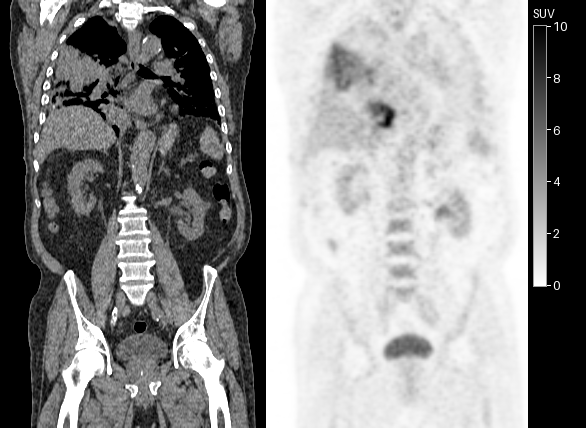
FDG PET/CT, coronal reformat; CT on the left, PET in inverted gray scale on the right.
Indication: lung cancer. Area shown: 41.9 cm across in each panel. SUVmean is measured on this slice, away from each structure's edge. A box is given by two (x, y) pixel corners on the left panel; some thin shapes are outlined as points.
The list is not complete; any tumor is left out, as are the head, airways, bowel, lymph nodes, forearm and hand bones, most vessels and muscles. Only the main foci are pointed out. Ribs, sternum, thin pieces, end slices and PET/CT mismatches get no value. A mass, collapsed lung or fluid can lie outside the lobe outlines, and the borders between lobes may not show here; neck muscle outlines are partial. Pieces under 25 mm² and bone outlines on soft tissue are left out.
The plane lies in the back part of the trunk.
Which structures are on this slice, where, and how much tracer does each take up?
Outlined structures:
- Left adrenal gland: (157, 161)-(168, 174)
- Right adrenal gland: (102, 148)-(107, 155)
- Urinary bladder: (116, 336)-(166, 359); peak SUV 6.5 in this picture
- Left kidney: (177, 188)-(204, 239); SUVmean 2.6
- Right kidney: (68, 158)-(102, 213); SUVmean 2.3
- Liver: (35, 107)-(115, 162); SUVmean 2.4
- Left upper lobe: (150, 17)-(217, 117); SUVmean 1.3
- Right upper lobe: (68, 17)-(125, 65); SUVmean 1.7
- Spleen: (200, 128)-(222, 159) and (159, 124)-(176, 155); SUVmean 2.5
- Left atrium: (127, 90)-(154, 114); SUVmean 2.0
- Aorta: (130, 131)-(154, 190) and (141, 36)-(160, 59); SUVmean 2.1
- Left iliac artery: (160, 298)-(171, 320)
- Right iliac artery: (110, 308)-(117, 324)
- Left iliac vein: outline (148, 291) (153, 291) (156, 295) (159, 309) (170, 321) (165, 326) (162, 324) (158, 313) (151, 309) (146, 301) (146, 293); SUVmean 1.8
- Right iliac vein: (115, 289)-(123, 314); SUVmean 2.0
- Portal and splenic vein: (188, 156)-(192, 159)
- Pulmonary artery: (154, 62)-(171, 76); SUVmean 2.0
- Left gluteus medius: (212, 280)-(234, 346); SUVmean 0.9
- Right gluteus medius: (44, 282)-(67, 367); SUVmean 0.9
- Left gluteus minimus: (205, 300)-(222, 350); SUVmean 0.9
- Right gluteus minimus: (62, 304)-(78, 356); SUVmean 0.9
- Left iliopsoas: outline (152, 223) (170, 252) (170, 256) (178, 270) (185, 299) (188, 302) (193, 300) (198, 296) (202, 285) (204, 285) (201, 303) (182, 324) (175, 322) (157, 282) (155, 252) (151, 243) (154, 236) (154, 231) (151, 228); SUVmean 0.9
- Right iliopsoas: (77, 218)-(116, 326); SUVmean 0.9
- Left ilium and acetabulum: outline (204, 265) (208, 265) (215, 270) (215, 277) (213, 278) (203, 315) (205, 341) (203, 343) (190, 343) (182, 350) (179, 350) (176, 355) (177, 367) (174, 367) (173, 342) (175, 334) (198, 309) (204, 299) (206, 288); SUVmean 1.4
- Left pubic bone: (149, 381)-(159, 395); SUVmean 1.3
- Right ilium and acetabulum: outline (68, 270) (72, 270) (76, 285) (76, 303) (79, 309) (100, 330) (103, 336) (107, 354) (109, 355) (109, 367) (111, 368) (111, 373) (109, 374) (107, 373) (107, 366) (104, 363) (103, 365) (95, 354) (77, 352) (76, 345) (80, 335) (79, 325) (77, 324) (76, 313) (69, 296) (68, 285) (63, 279) (65, 272); SUVmean 1.2
- Right pubic bone: (126, 385)-(137, 397)
- Left femur: (180, 342)-(230, 427); SUVmean 0.9
- Right femur: (57, 349)-(103, 427); SUVmean 0.9
- Left humerus: (204, 0)-(226, 7); SUVmean 0.7
- Right scapula: (40, 0)-(68, 23); SUVmean 1.0
- Vertebrae (parts of 7 levels): (112, 0)-(140, 18) and (122, 21)-(135, 29) and (119, 197)-(145, 213) and (118, 218)-(149, 234) and (116, 238)-(151, 256) and (118, 261)-(154, 281) and (122, 283)-(152, 303); SUVmean 3.0
- Right ribs: (99, 0)-(109, 7) and (115, 13)-(118, 20) and (74, 19)-(83, 25) and (60, 36)-(64, 42) and (51, 51)-(56, 59) and (47, 68)-(51, 76) and (43, 81)-(48, 89) and (41, 94)-(48, 104) and (39, 113)-(44, 123) and (35, 133)-(37, 142) and (34, 160)-(37, 170) and (35, 199)-(39, 205)
- Left ribs: (143, 8)-(172, 14) and (183, 23)-(193, 29) and (199, 39)-(203, 46) and (206, 54)-(211, 63) and (210, 71)-(215, 80) and (214, 88)-(219, 97) and (218, 105)-(224, 115) and (221, 124)-(226, 132) and (226, 143)-(231, 151) and (227, 165)-(231, 172)
On PET there is increased uptake at (171, 206)-(182, 215), in or next to the left kidney (peak SUV 5.1 in this picture).
Increased uptake in the chest, right of the midline, next to the right upper lobe covers (58, 43)-(110, 91) (peak SUV 6.5 in this picture).
There is also increased uptake at (101, 99)-(129, 129) (peak above SUV 10, the top of the scale).